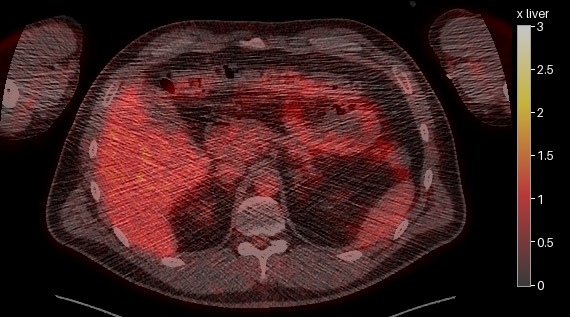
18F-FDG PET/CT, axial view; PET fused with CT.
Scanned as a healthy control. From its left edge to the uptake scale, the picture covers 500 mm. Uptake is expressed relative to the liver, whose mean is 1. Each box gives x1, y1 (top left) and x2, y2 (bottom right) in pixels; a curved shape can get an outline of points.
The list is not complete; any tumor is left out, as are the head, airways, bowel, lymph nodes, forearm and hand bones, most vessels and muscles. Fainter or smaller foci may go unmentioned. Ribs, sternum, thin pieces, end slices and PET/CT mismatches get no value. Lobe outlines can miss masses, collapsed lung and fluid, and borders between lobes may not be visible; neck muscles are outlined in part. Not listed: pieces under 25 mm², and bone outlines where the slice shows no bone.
Abdomen.
[{"structure": "left adrenal gland", "location": "x1=288 y1=166 x2=315 y2=188"}, {"structure": "right adrenal gland", "location": "x1=218 y1=178 x2=231 y2=183"}, {"structure": "liver", "location": "x1=96 y1=77 x2=212 y2=256", "uptake": "here 0.9 times the whole liver's mean"}, {"structure": "pancreas", "location": "x1=232 y1=118 x2=275 y2=148 and x1=295 y1=144 x2=311 y2=160", "uptake": "mean uptake 0.6 times the liver's"}, {"structure": "spleen", "location": "x1=355 y1=180 x2=415 y2=245", "uptake": "mean uptake 0.7 times the liver's"}, {"structure": "aorta", "location": "x1=253 y1=163 x2=280 y2=194", "uptake": "mean uptake 0.6 times the liver's"}, {"structure": "inferior vena cava", "location": "x1=216 y1=161 x2=244 y2=179", "uptake": "mean uptake 0.7 times the liver's"}, {"structure": "portal and splenic vein", "location": "x1=215 y1=141 x2=246 y2=157", "uptake": "mean uptake 0.6 times the liver's"}, {"structure": "left deep back muscles", "location": "x1=269 y1=250 x2=348 y2=285", "uptake": "mean uptake 0.2 times the liver's"}, {"structure": "right deep back muscles", "location": "x1=175 y1=253 x2=257 y2=288", "uptake": "mean uptake 0.2 times the liver's"}, {"structure": "right humerus", "location": "x1=3 y1=79 x2=19 y2=107", "uptake": "mean uptake 0.3 times the liver's"}, {"structure": "sternum", "location": "x1=248 y1=38 x2=262 y2=46"}, {"structure": "vertebrae (parts of two levels)", "location": "x1=241 y1=196 x2=274 y2=208 and x1=248 y1=224 x2=283 y2=234 and x1=274 y1=241 x2=285 y2=245 and x1=238 y1=242 x2=250 y2=248 and outline 272,246 287,246 287,248 274,252 265,259 263,274 261,274 263,270 260,259 256,255 240,254 240,250 248,247 263,250"}, {"structure": "right ribs", "location": "x1=103 y1=87 x2=116 y2=106 and x1=89 y1=141 x2=96 y2=157 and x1=91 y1=182 x2=99 y2=200 and x1=114 y1=227 x2=128 y2=246 and x1=163 y1=258 x2=183 y2=266"}, {"structure": "left ribs", "location": "x1=401 y1=80 x2=411 y2=92 and x1=420 y1=124 x2=427 y2=140 and x1=425 y1=170 x2=431 y2=188 and x1=394 y1=221 x2=407 y2=238 and x1=338 y1=250 x2=360 y2=260"}]